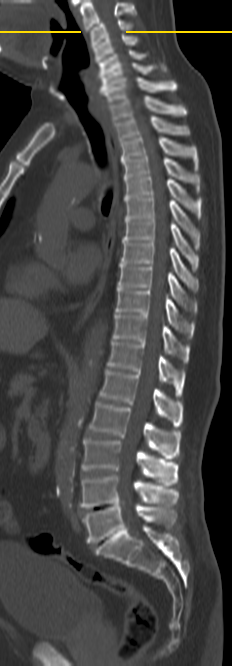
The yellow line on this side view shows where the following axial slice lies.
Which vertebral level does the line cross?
Level: C3.
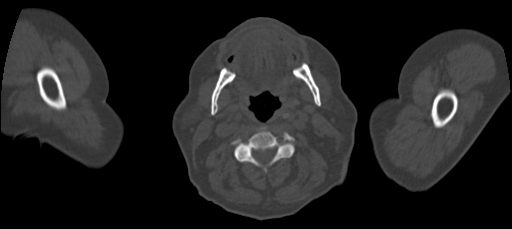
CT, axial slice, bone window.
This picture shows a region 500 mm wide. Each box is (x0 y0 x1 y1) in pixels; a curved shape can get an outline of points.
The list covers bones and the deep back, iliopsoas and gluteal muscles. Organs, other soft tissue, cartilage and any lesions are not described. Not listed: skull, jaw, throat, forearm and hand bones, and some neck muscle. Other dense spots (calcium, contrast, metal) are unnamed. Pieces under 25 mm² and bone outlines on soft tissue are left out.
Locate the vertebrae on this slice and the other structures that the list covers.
[{"structure": "C3 vertebra", "location": "(232 133 293 172) and (283 133 294 141)"}, {"structure": "part of C4", "location": "(235 145 245 150)"}, {"structure": "left humerus", "location": "(431 88 458 127)"}, {"structure": "right humerus", "location": "(36 65 65 110)"}]